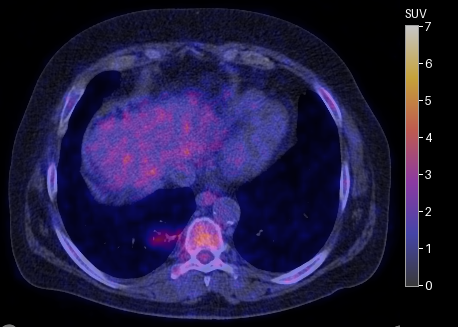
18F-FDG PET/CT, transverse slice; PET fused with CT.
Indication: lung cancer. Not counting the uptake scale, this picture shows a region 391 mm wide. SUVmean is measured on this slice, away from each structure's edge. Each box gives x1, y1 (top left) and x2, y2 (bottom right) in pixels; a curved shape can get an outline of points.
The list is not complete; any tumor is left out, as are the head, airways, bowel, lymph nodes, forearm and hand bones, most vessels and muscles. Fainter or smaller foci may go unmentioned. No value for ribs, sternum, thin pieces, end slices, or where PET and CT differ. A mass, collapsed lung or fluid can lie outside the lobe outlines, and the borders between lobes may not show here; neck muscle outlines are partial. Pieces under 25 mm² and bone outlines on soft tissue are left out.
Level of the lung bases and upper abdomen.
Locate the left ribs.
Outline 320,89 325,90 331,96 339,109 340,118 342,119 340,125 337,125 333,120 329,109 318,92 and x1=340 y1=166 x2=348 y2=209 and outline 323,252 325,255 322,262 296,282 278,283 270,280 303,266.
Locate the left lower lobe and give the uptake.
At x1=233 y1=130 x2=339 y2=271; SUVmean 0.6.
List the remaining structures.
Left upper lobe: x1=298 y1=92 x2=336 y2=140; SUVmean 0.3
Right lower lobe: x1=58 y1=104 x2=194 y2=277; SUVmean 0.7 outside the focus
Right deep back muscles: x1=150 y1=272 x2=202 y2=300; SUVmean 1.0
Inferior vena cava: x1=167 y1=164 x2=195 y2=186; SUVmean 1.4
Aorta: x1=213 y1=196 x2=240 y2=225; SUVmean 1.5
Myocardium: x1=220 y1=101 x2=288 y2=177; SUVmean 1.2
Liver: x1=84 y1=98 x2=209 y2=189; SUVmean 2.2
Right ribs: x1=59 y1=109 x2=69 y2=131 and x1=47 y1=166 x2=56 y2=200 and outline 58,232 107,280 128,286 114,288 84,271 64,248
Right ventricle: x1=220 y1=89 x2=265 y2=126; SUVmean 1.3
Right middle lobe: x1=78 y1=72 x2=118 y2=106
Left deep back muscles: x1=212 y1=273 x2=260 y2=297; SUVmean 0.8
Vertebrae (parts of two levels): x1=172 y1=218 x2=237 y2=279 and x1=204 y1=276 x2=209 y2=285; SUVmean 3.1
There is a focus of increased uptake in the right lower lobe (peak SUV 3.5 in this picture), at x1=154 y1=237 x2=163 y2=241.